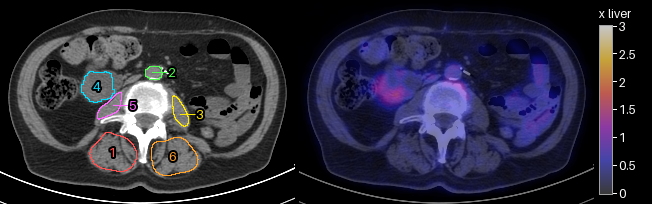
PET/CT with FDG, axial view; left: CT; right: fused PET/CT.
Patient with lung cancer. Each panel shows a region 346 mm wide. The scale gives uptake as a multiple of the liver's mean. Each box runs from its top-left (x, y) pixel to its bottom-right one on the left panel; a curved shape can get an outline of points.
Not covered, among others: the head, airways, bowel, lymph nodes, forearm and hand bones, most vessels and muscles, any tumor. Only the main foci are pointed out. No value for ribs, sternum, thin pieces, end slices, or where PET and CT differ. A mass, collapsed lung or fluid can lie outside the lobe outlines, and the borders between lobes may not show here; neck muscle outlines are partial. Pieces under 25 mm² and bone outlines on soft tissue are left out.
The slice passes through the abdomen.
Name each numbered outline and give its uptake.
1: right paraspinal muscles, about 0.3 x liver
2: aorta, about 0.7 x liver
3: left psoas muscle, about 0.2 x liver
4: right kidney, about 0.8 x liver
5: right psoas muscle, about 0.3 x liver
6: left paraspinal muscles, about 0.3 x liver
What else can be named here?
IVC: (126, 76) to (138, 83)
Vertebrae (parts of two levels): (101, 83) to (167, 139) and outline (133, 125) (143, 134) (154, 126) (158, 131) (158, 135) (151, 138) (147, 144) (144, 162) (139, 160) (138, 139) (128, 132)